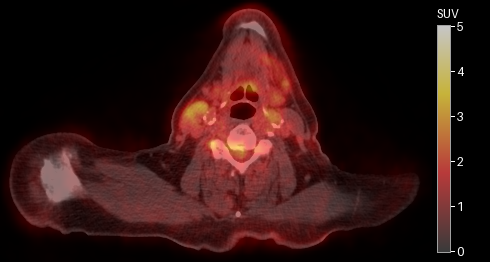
[18F]FDG PET/CT, axial view; fused image.
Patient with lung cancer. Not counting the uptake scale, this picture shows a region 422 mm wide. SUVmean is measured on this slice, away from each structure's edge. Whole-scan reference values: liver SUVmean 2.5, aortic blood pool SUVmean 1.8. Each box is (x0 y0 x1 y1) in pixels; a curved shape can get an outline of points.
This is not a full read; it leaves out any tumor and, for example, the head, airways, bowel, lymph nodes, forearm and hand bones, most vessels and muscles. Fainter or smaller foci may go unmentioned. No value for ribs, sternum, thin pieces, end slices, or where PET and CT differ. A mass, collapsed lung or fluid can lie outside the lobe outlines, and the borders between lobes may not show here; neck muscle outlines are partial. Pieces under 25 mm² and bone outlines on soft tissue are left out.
Middle of the neck.
Right scapula at (41 152 85 200). The cervical vertebrae (parts of two levels) are at (230 125 254 143) and outline 229,137 236,146 246,146 253,140 255,148 261,140 268,140 271,145 268,153 256,157 241,173 225,157 213,157 210,147 213,140 220,141 238,163 245,163 253,156 254,147 232,148 227,142, SUVmean about 1.7.